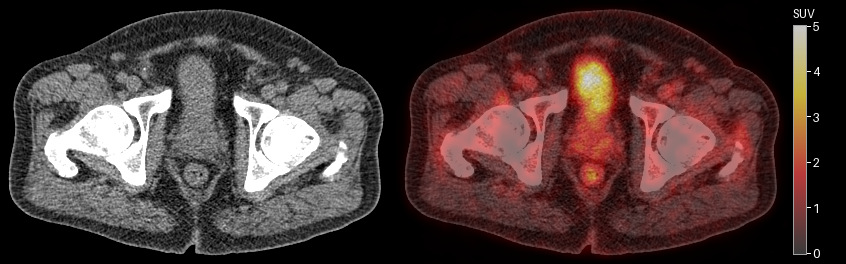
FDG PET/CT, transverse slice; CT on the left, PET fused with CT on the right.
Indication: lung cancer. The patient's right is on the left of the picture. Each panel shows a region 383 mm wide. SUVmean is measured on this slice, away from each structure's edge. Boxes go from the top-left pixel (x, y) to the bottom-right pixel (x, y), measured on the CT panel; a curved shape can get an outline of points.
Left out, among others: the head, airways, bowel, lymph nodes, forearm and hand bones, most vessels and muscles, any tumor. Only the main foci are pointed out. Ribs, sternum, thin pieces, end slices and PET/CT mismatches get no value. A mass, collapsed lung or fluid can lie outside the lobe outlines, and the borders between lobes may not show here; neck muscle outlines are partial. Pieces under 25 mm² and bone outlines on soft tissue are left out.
The slice passes through the pelvis.
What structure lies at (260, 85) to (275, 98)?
Left femoral vein.
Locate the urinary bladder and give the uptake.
At (180, 70) to (214, 127) and (184, 55) to (201, 63); peak above SUV 5, the top of the scale.
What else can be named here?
Right femoral vein: (126, 75) to (141, 91)
Right gluteus maximus: (30, 171) to (170, 231); SUVmean 0.6
Left hip bone around the acetabulum: outline (234, 95) (248, 102) (269, 105) (278, 111) (273, 121) (261, 123) (255, 141) (260, 151) (284, 163) (289, 170) (271, 179) (259, 191) (245, 188) (250, 128) (247, 120) (234, 108); SUVmean 1.1
Left gluteus maximus: (216, 177) to (358, 235); SUVmean 0.6
Left femoral artery: (276, 80) to (287, 93)
Left femur: (261, 114) to (321, 167) and (324, 140) to (346, 179); SUVmean 0.8
Right acetabulum, superior pubic ramus and ischium: outline (167, 89) (172, 92) (170, 105) (153, 117) (147, 132) (146, 178) (141, 185) (128, 184) (116, 166) (106, 159) (108, 154) (121, 151) (139, 138) (139, 122) (125, 110) (123, 102) (156, 95); SUVmean 1.1
Left iliopsoas: (283, 86) to (319, 116); SUVmean 0.9
Right femoral artery: (116, 72) to (127, 82)
Right femur: (45, 104) to (133, 176); SUVmean 0.9
Right iliopsoas: (85, 74) to (112, 98); SUVmean 0.9
Increased uptake in or close to the urinary bladder lies at (185, 67) to (205, 90); peak above SUV 5, the top of the scale.